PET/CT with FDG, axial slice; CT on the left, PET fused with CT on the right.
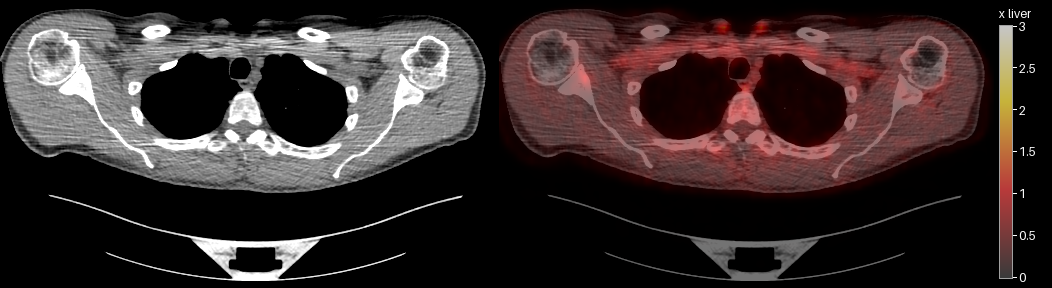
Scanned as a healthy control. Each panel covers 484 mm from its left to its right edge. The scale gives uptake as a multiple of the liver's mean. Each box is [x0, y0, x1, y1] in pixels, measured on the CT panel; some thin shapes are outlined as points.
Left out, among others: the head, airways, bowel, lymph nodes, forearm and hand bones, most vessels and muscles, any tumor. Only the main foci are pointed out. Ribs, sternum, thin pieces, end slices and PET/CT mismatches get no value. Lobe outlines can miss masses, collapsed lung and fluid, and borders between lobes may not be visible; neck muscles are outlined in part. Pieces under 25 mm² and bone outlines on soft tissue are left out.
Chest.
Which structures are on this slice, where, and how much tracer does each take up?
Left upper lobe, [255, 55, 344, 145], mean uptake 0.2 times the liver's. The right upper lobe is at [143, 55, 238, 137], mean uptake 0.2 times the liver's. The left deep back muscles are at [249, 148, 276, 172], mean uptake 0.5 times the liver's. The right deep back muscles are at [209, 145, 239, 170], mean uptake 0.6 times the liver's. Left clavicle: [298, 28, 330, 41]. Right clavicle: [142, 25, 169, 38]. The left humerus is at [401, 35, 449, 89], mean uptake 0.2 times the liver's. Right humerus [28, 29, 79, 84]: mean uptake 0.2 times the liver's. Left scapula, outline 401,74 423,91 420,101 402,107 380,140 364,154 348,160 335,176 345,160 364,151 388,126, mean uptake 0.4 times the liver's. Right scapula, outline 80,63 91,80 95,104 102,119 129,145 143,151 151,166 101,121 87,101 76,94 61,92 61,84, mean uptake 0.5 times the liver's. Vertebrae (parts of two levels), [228, 93, 260, 124] and [226, 130, 237, 138] and [248, 130, 276, 154] and [226, 136, 236, 141] and [209, 141, 225, 150], mean uptake 0.8 times the liver's. Right ribs: [160, 61, 176, 70] and [129, 82, 140, 93] and [132, 107, 142, 124] and [155, 136, 211, 149]. Left ribs: [304, 61, 325, 73] and [346, 87, 356, 101] and [346, 114, 356, 129] and [271, 135, 339, 158].